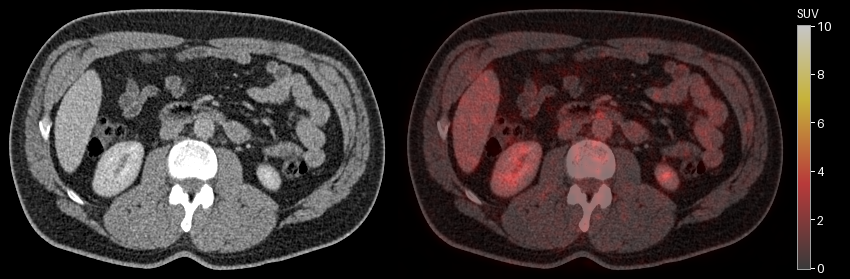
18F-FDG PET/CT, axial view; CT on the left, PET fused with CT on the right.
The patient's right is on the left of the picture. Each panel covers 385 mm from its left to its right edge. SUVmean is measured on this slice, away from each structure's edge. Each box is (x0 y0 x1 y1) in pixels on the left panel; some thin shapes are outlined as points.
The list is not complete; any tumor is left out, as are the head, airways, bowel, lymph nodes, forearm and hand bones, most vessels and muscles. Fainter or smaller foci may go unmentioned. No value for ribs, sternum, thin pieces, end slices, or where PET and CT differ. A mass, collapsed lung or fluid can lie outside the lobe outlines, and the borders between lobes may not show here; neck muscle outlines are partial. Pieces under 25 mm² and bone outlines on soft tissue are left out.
The slice passes through the abdomen.
Left kidney, (256 166 280 189), SUVmean about 2.3. Right kidney (93 141 143 195): SUVmean about 2.3. Liver, (54 70 101 172), SUVmean about 1.7. Aorta, (193 119 213 137), SUVmean about 1.4. The inferior vena cava is at (159 124 183 138), SUVmean about 1.2. Left deep back muscles, (196 198 269 248), SUVmean about 0.6. The right deep back muscles are at (108 201 181 246), SUVmean about 0.6. Left psoas (217 149 241 188): SUVmean about 0.6. The right psoas is at (142 149 166 189), SUVmean about 0.8. Vertebrae (parts of two levels), (168 139 216 178) and (202 184 212 205) and (168 186 179 203) and outline 179,192 187,195 188,204 192,204 200,192 203,192 207,198 207,206 199,203 192,210 189,229 184,229 180,225 187,215 187,207 183,203 174,203, SUVmean about 1.6. The right ribs are at (40 122 49 137) and (68 190 81 202).